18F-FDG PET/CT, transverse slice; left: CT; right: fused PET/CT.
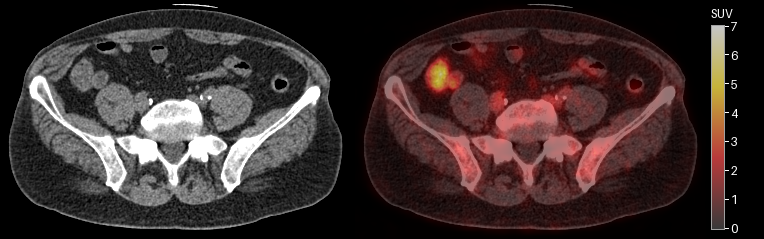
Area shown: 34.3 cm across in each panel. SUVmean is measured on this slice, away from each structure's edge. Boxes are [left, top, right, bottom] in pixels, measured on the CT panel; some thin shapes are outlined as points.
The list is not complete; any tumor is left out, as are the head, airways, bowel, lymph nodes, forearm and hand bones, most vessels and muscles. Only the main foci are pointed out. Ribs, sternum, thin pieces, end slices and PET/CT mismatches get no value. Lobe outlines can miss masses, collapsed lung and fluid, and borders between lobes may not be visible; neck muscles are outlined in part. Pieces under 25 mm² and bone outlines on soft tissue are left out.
Pelvic level.
Structures:
- Left iliac artery: [200, 88, 214, 100]
- Right iliac artery: [137, 92, 145, 96]
- Left iliac vein: [189, 95, 205, 108]
- Right iliac vein: [135, 95, 148, 111]
- Left deep back muscles: [180, 168, 219, 202]; SUVmean 0.8
- Right deep back muscles: [126, 164, 167, 204]; SUVmean 0.7
- Right gluteus maximus: [75, 178, 102, 193]
- Left gluteus medius: [246, 106, 316, 176]; SUVmean 0.7
- Right gluteus medius: outline 34,103 51,120 90,148 104,171 92,173 44,142 32,122 31,106; SUVmean 0.7
- Left psoas: [211, 86, 248, 125]; SUVmean 0.8
- Left iliacus: outline 277,108 282,108 284,111 267,127 257,133 241,136 241,132 258,118; SUVmean 0.9
- Right psoas: [97, 84, 133, 123]; SUVmean 0.7
- Right iliacus: outline 57,97 62,101 63,107 72,114 91,118 99,123 105,129 104,133 92,133 66,119 58,107; SUVmean 0.7
- Left ilium: outline 311,86 319,88 316,100 308,103 251,152 240,171 239,184 228,191 221,180 221,171 232,146 240,138 256,137 270,128; SUVmean 1.8
- Right ilium: outline 38,74 47,81 51,97 64,118 81,131 95,137 107,135 113,140 114,150 125,169 124,180 117,191 106,184 105,164 91,144 64,127 39,100 32,97 29,84; SUVmean 1.6
- Sacrum: outline 191,132 213,135 224,141 225,148 217,154 208,153 205,159 189,154 176,169 176,184 169,180 168,169 162,160 157,157 141,159 137,153 129,153 117,142 118,137 126,135 138,138 162,135 164,137 157,136 153,140 156,150 168,163 177,164 188,153 191,142 181,134; SUVmean 1.4
- Vertebra: [141, 100, 200, 130]; SUVmean 1.8
There is also increased uptake at [78, 66, 90, 86] (peak SUV 5.9 in this picture), outside the named organs.